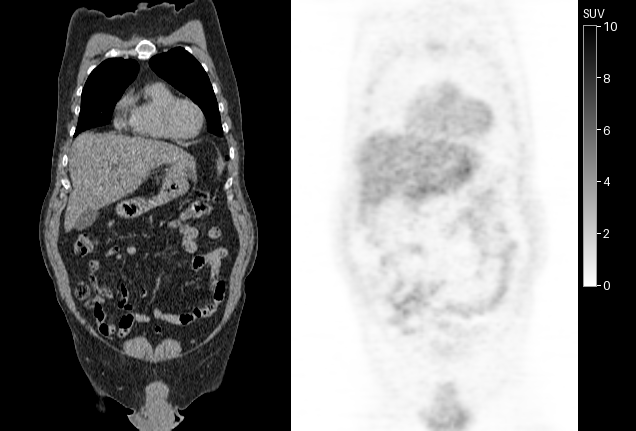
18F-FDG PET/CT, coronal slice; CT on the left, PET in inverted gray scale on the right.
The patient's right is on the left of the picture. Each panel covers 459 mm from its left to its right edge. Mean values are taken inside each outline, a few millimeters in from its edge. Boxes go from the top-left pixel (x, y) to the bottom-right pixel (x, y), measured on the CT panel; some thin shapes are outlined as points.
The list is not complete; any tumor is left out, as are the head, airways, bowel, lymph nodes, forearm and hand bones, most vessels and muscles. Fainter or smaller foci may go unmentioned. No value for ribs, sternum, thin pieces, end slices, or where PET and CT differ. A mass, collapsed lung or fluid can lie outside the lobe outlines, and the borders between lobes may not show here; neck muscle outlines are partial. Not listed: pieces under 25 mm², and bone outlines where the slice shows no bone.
The plane lies in the front part of the trunk.
[{"structure": "gallbladder", "location": "(74, 208) to (98, 229)", "uptake": "SUVmean about 1.1, below the liver"}, {"structure": "liver", "location": "(63, 133) to (194, 231)", "uptake": "SUVmean about 2.7 outside the focus"}, {"structure": "right middle lobe", "location": "(74, 90) to (121, 136)", "uptake": "SUVmean about 0.5, well below the liver"}, {"structure": "left upper lobe", "location": "outline (177, 47) (191, 54) (207, 75) (217, 103) (219, 123) (222, 129) (221, 136) (208, 130) (207, 120) (199, 105) (167, 80) (158, 76) (149, 63) (151, 58) (157, 54) (163, 54)", "uptake": "SUVmean about 0.5, well below the liver"}, {"structure": "right upper lobe", "location": "(82, 58) to (137, 95)", "uptake": "SUVmean about 0.4, well below the liver"}, {"structure": "stomach", "location": "outline (171, 165) (182, 165) (188, 169) (186, 171) (188, 188) (184, 194) (180, 194) (165, 203) (154, 205) (139, 215) (129, 216) (128, 218) (127, 216) (119, 216) (116, 213) (115, 208) (119, 202) (127, 201) (134, 197) (150, 199) (156, 195) (162, 186) (166, 171)", "uptake": "SUVmean about 1.8; within 1 cm of its outline or inside it: peak SUV 5.7 in this picture"}, {"structure": "myocardium", "location": "(161, 97) to (203, 140)", "uptake": "SUVmean about 2.0, below the liver"}, {"structure": "right atrium", "location": "(114, 94) to (133, 126)", "uptake": "SUVmean about 1.7, below the liver"}, {"structure": "left ventricle", "location": "(172, 103) to (198, 134)", "uptake": "SUVmean about 2.3, similar to the liver"}, {"structure": "right ventricle", "location": "(129, 82) to (173, 138)", "uptake": "SUVmean about 2.2, below the liver"}, {"structure": "sternum", "location": "(135, 41) to (154, 57)"}, {"structure": "right ribs", "location": "(105, 51) to (115, 55) and (88, 66) to (94, 74) and (77, 86) to (81, 95) and (75, 107) to (79, 113) and (70, 127) to (74, 136) and (63, 156) to (66, 164) and (62, 180) to (66, 186)"}, {"structure": "left ribs", "location": "(185, 47) to (191, 53) and (201, 64) to (207, 70) and (213, 84) to (217, 93) and (218, 103) to (222, 111) and (222, 124) to (226, 132) and (230, 148) to (233, 156) and (225, 178) to (231, 186)"}]
A focus of increased uptake lies in the liver, at (127, 186) to (134, 190); peak SUV 5.0 in this picture.
There is increased uptake at (140, 186) to (143, 188) (peak SUV 4.6 in this picture).